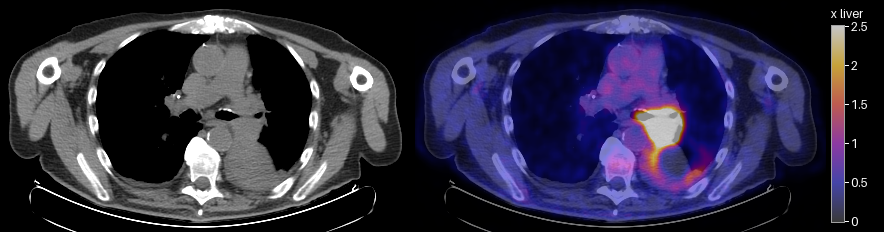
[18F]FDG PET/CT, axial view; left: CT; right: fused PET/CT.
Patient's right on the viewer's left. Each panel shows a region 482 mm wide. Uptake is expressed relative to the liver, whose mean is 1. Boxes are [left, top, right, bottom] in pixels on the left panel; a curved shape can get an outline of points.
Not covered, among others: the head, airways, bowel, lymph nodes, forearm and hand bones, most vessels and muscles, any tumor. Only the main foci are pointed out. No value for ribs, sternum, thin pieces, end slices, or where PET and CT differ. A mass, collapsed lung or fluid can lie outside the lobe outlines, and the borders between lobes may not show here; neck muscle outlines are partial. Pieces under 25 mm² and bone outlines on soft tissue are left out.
Chest.
Anatomy and uptake:
Right lower lobe: [104, 120, 197, 180]; mean uptake 0.3 times the liver's
Left upper lobe: [248, 35, 310, 145]; mean uptake 0.3 times the liver's
Right upper lobe: [96, 32, 206, 145]; mean uptake 0.2 times the liver's
Aorta: [193, 44, 222, 74] and [207, 125, 232, 151]; mean uptake 0.7 times the liver's
Pulmonary artery: outline 231,50 241,51 246,58 241,87 251,106 252,122 242,121 227,94 222,94 205,105 176,108 179,101 207,85 219,72; mean uptake 0.8 times the liver's
Left deep back muscles: [206, 199, 240, 212]; mean uptake 0.4 times the liver's
Right deep back muscles: [163, 195, 195, 212]; mean uptake 0.3 times the liver's
Left humerus: [350, 66, 371, 90]; mean uptake 0.3 times the liver's
Right humerus: [37, 57, 60, 83]; mean uptake 0.3 times the liver's
Left scapula: outline 324,162 325,168 317,180 302,198 296,199 294,197 296,192
Right scapula: outline 79,153 83,155 108,198 102,199 97,194 78,161
Sternum: [194, 16, 230, 33]
Vertebrae (parts of two levels): [204, 146, 215, 154] and [182, 147, 226, 203]; mean uptake 0.9 times the liver's
Right ribs: [119, 34, 137, 47] and [95, 61, 104, 75] and [88, 88, 95, 104] and [89, 116, 98, 134] and [97, 149, 111, 174]
Left ribs: [288, 46, 303, 67] and [311, 81, 318, 98] and [310, 112, 316, 129] and [301, 149, 311, 168] and [270, 178, 292, 197]
An area of increased uptake lies in the chest, left of the midline, next to the aorta and the pulmonary artery, covering [218, 105, 269, 172]; peak above 2.5 times the liver's mean, the top of the scale. Focal uptake in the chest, left of the midline, at [272, 169, 286, 181]: peak uptake 1.5 times the liver's mean.